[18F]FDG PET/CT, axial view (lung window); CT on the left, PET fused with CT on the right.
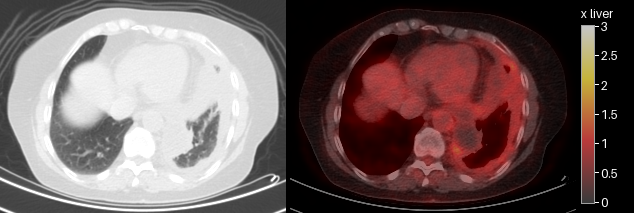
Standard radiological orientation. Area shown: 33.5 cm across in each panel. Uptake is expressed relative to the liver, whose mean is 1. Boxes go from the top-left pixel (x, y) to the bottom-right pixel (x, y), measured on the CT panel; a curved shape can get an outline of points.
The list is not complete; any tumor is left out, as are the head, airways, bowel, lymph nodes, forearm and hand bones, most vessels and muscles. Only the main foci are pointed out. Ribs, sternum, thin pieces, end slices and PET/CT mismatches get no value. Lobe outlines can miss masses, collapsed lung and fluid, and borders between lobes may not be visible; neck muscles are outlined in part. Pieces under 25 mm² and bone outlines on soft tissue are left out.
Level of the lung bases and upper abdomen.
| Structure | Location | Uptake |
|---|---|---|
| liver | (75, 63) to (110, 105) | mean uptake on this slice 0.9 times the whole liver's mean |
| lower lobe of the left lung | (174, 106) to (219, 167) | about 0.5 x liver |
| lower lobe of the right lung | (49, 78) to (133, 174) | about 0.3 x liver |
| middle lobe of the right lung | outline (99, 35) (106, 36) (106, 40) (98, 54) (79, 64) (65, 80) (58, 80) (68, 60) (82, 43) | - |
| heart muscle | outline (173, 46) (181, 47) (187, 54) (188, 75) (179, 97) (171, 103) (159, 104) (143, 94) (141, 83) (158, 58) | - |
| right atrium | (115, 80) to (132, 98) | - |
| left ventricle | (150, 51) to (184, 97) | about 0.8 x liver |
| right ventricle | (115, 44) to (172, 85) | about 0.7 x liver |
| aorta | (143, 110) to (163, 131) | about 0.8 x liver |
| IVC | (109, 97) to (134, 118) | about 0.7 x liver |
| left paraspinal muscles | (140, 173) to (174, 190) | about 0.4 x liver |
| right paraspinal muscles | (101, 171) to (132, 188) | about 0.4 x liver |
| sternum | (135, 26) to (146, 31) | - |
| vertebrae (parts of two levels) | (125, 130) to (153, 157) and (115, 161) to (155, 174) and (133, 178) to (137, 185) | - |
| right ribs | (62, 43) to (78, 65) and (48, 82) to (54, 98) and (44, 107) to (50, 122) and (45, 136) to (53, 155) and (64, 169) to (78, 181) and (97, 170) to (108, 179) | - |
| left ribs | (203, 37) to (220, 54) and (231, 74) to (237, 88) and (233, 101) to (238, 115) and (227, 127) to (233, 145) and (200, 161) to (219, 179) and (169, 175) to (184, 182) | - |